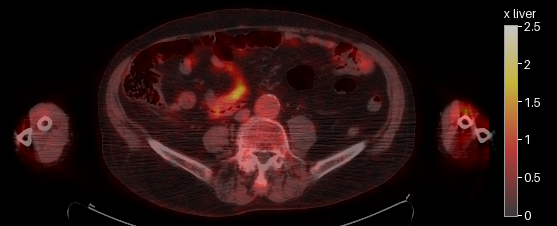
FDG PET/CT, axial view; PET fused with CT.
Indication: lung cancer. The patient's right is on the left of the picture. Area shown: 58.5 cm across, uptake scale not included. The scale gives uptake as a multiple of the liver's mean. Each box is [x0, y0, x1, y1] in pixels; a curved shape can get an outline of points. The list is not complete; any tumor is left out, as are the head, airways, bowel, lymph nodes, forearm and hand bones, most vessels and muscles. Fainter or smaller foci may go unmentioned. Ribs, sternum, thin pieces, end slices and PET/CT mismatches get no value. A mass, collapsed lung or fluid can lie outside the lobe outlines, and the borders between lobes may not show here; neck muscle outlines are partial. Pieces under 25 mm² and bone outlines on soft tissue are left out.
Lower abdomen, at the iliac crests.
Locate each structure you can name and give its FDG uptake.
| Structure | Location | Uptake |
|---|---|---|
| aorta | [255, 94, 279, 116] | mean uptake 0.7 times the liver's |
| inferior vena cava | [235, 108, 250, 120] | - |
| left deep back muscles | [268, 167, 309, 201] | mean uptake 0.3 times the liver's |
| right deep back muscles | [212, 171, 255, 202] | mean uptake 0.3 times the liver's |
| left psoas | [288, 117, 313, 152] | mean uptake 0.3 times the liver's |
| right psoas | [205, 127, 229, 153] | mean uptake 0.4 times the liver's |
| left ilium | outline 361,143 360,151 349,160 319,177 313,172 312,169 319,162 | mean uptake 0.3 times the liver's |
| right ilium | outline 151,141 201,164 209,173 202,178 196,176 164,158 151,146 | mean uptake 0.3 times the liver's |
| vertebrae (parts of two levels) | [230, 118, 302, 180] and [246, 163, 254, 171] and [256, 179, 265, 183] | mean uptake 0.7 times the liver's |